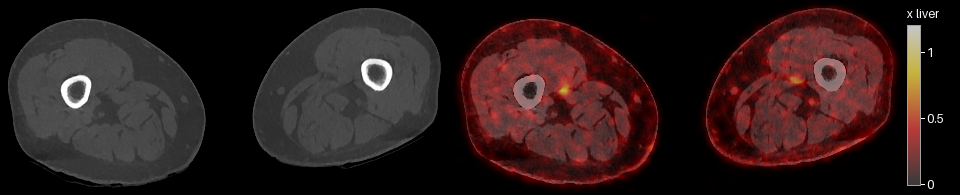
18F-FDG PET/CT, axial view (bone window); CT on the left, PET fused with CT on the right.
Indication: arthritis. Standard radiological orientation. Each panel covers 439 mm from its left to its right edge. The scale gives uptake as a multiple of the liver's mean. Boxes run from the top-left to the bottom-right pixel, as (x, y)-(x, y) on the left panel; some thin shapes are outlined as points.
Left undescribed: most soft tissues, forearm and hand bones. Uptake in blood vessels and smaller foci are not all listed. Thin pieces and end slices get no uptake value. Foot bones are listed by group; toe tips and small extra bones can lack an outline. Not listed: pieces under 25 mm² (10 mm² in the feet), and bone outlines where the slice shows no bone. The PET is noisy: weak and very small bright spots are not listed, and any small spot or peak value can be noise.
Thigh level.
The left femur is at (360, 57)-(393, 90), about 0.1 x liver. Right femur, (59, 74)-(91, 108), about 0.1 x liver.